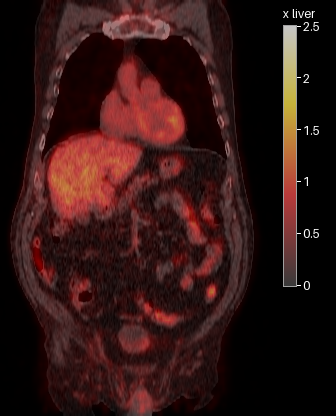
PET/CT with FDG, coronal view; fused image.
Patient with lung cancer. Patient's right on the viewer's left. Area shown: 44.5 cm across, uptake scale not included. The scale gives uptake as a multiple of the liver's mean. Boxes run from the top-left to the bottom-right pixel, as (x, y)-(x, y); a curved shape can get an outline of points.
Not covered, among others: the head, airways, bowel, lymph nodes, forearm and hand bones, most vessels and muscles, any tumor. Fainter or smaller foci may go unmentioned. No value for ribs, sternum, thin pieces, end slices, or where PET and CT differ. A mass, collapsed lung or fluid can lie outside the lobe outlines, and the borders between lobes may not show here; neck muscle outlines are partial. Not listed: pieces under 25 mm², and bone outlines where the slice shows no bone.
The plane lies in the front part of the trunk.
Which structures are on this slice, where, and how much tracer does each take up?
| Structure | Location | Uptake |
|---|---|---|
| urinary bladder | (119, 325)-(148, 352) | peak uptake 0.8 times the liver's mean |
| gallbladder | (75, 213)-(89, 224) | mean uptake 0.4 times the liver's |
| liver | (48, 138)-(142, 218) | here 1.0 times the whole liver's mean |
| left lower lobe | (192, 131)-(225, 155) | - |
| right lower lobe | (43, 144)-(51, 152) | - |
| right middle lobe | (46, 88)-(107, 143) | mean uptake 0.2 times the liver's |
| left upper lobe | (136, 38)-(218, 140) | mean uptake 0.1 times the liver's |
| right upper lobe | (60, 34)-(122, 90) | mean uptake 0.1 times the liver's |
| pancreas | outline (136, 175) (148, 175) (149, 178) (158, 178) (158, 184) (149, 184) (148, 187) (143, 187) (142, 190) (139, 190) (126, 206) (125, 212) (121, 212) (119, 215) (117, 206) (119, 205) (120, 197) (126, 193) (127, 185) (132, 184) | mean uptake 0.4 times the liver's |
| stomach | (159, 156)-(180, 177) | mean uptake 0.5 times the liver's |
| myocardium | (137, 100)-(185, 146) | mean uptake 0.8 times the liver's |
| right atrium | (98, 88)-(126, 140) | mean uptake 0.6 times the liver's |
| left ventricle | (147, 106)-(178, 140) | mean uptake 0.8 times the liver's |
| right ventricle | outline (142, 88) (145, 88) (146, 91) (158, 91) (160, 99) (143, 102) (139, 106) (136, 116) (138, 140) (132, 140) (131, 137) (125, 137) (127, 125) (124, 109) (125, 106) (139, 106) (143, 102) | mean uptake 0.7 times the liver's |
| aorta | (119, 66)-(139, 102) | mean uptake 0.7 times the liver's |
| pulmonary artery | (141, 78)-(158, 90) | mean uptake 0.7 times the liver's |
| sternum | (116, 16)-(156, 37) | - |
| right ribs | (82, 34)-(88, 40) and (65, 53)-(70, 58) and (56, 69)-(61, 77) and (54, 88)-(58, 96) and (48, 109)-(52, 118) and (40, 134)-(44, 149) and (34, 172)-(39, 184) | - |
| left ribs | (184, 38)-(190, 43) and (200, 56)-(205, 65) and (208, 75)-(213, 83) and (213, 97)-(217, 105) and (217, 116)-(223, 127) and (225, 144)-(228, 155) and (228, 178)-(230, 187) | - |